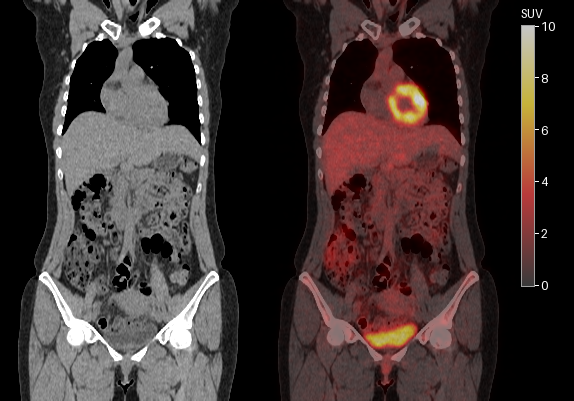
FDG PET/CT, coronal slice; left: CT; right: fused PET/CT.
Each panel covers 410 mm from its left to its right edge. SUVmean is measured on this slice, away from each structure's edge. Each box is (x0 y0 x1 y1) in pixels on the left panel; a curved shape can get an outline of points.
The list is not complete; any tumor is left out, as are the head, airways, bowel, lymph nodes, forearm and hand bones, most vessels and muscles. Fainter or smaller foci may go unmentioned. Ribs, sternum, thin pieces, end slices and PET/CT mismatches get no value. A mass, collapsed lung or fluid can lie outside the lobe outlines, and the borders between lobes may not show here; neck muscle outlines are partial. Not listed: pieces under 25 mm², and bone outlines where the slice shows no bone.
The plane lies in the front part of the trunk.
Outlined structures:
Bladder: (104 324 156 348); SUV up to 8.3 here
Liver: (62 112 188 194); mean SUV 2.3
Lower lobe of the left lung: (169 101 200 141); mean SUV 0.6, well below the liver
Lower lobe of the right lung: (63 120 70 132)
Middle lobe of the right lung: (65 81 104 121); mean SUV 0.4, well below the liver
Upper lobe of the left lung: (133 39 196 117); mean SUV 0.4, well below the liver
Upper lobe of the right lung: (70 39 116 85); mean SUV 0.4, well below the liver
Pancreas: (112 176 127 201) and (128 169 153 185); mean SUV 1.8, below the liver
Spleen: (185 135 198 156); mean SUV 1.7, below the liver
Stomach with its contents: (154 150 181 170); mean SUV 1.1, below the liver
Heart muscle: outline 138,84 151,84 164,97 168,107 168,115 163,125 156,128 145,128 138,125 131,110 130,96 134,99 137,113 145,124 150,126 158,124 162,121 164,115 163,105 157,94 150,89 140,91; mean SUV 6.8, well above the liver
Right atrium: (100 75 123 113); mean SUV 1.1, below the liver
Left ventricle: (131 88 163 125); mean SUV 5.1, well above the liver
Right ventricle: (115 94 139 126); mean SUV 1.6, below the liver
Aorta: (114 49 132 91) and (124 219 132 244); mean SUV 1.7, below the liver
Left common iliac artery: (128 245 135 259)
Left iliac artery: (157 304 159 308)
Right common iliac artery: (116 245 127 263)
Right iliac artery: (93 302 97 308)
Left external iliac vein: (154 309 161 321)
Right external iliac vein: (91 309 97 319)
Pulmonary artery: (129 64 143 81); mean SUV 1.5, below the liver
Left gluteus medius: (205 283 218 336); mean SUV 0.5
Right gluteus medius: (32 292 45 331); mean SUV 0.5
Left gluteus minimus: (195 292 207 340); mean SUV 0.6
Right gluteus minimus: (44 287 58 325); mean SUV 0.5
Left iliopsoas muscle: outline 152,268 156,268 161,275 171,298 175,294 184,292 201,275 204,275 198,291 173,318 164,318 161,307 154,295 and (179 356 190 372); mean SUV 0.6
Right iliopsoas muscle: (57 283 92 319) and (59 347 73 366); mean SUV 0.5
Left iliac bone and acetabulum: outline 212,270 217,274 217,280 203,290 191,317 190,327 177,327 168,335 170,338 164,344 154,338 169,320 174,319 182,312 201,288 206,275; mean SUV 1.6
Left pubis: (131 347 146 361)
Right pelvic bone: outline 42,272 47,272 50,275 72,316 75,319 85,320 90,324 104,342 120,354 121,359 115,361 110,355 107,345 101,340 87,342 79,331 66,325 51,289 39,278; mean SUV 1.4
Left clavicle: (139 17 159 35); mean SUV 0.6
Right clavicle: (101 21 120 38); mean SUV 0.8
Left femur: (169 328 190 349); mean SUV 0.8
Right femur: (66 328 83 346); mean SUV 0.8
Right ribs: (96 34 102 40) and (82 43 86 51) and (71 60 75 68) and (65 77 69 83) and (63 92 67 100) and (62 107 65 115) and (57 126 62 134) and (56 148 60 156) and (58 169 62 177)
Left ribs: (157 34 164 38) and (176 39 181 46) and (189 51 193 59) and (194 66 198 72) and (197 81 200 87) and (197 96 200 104) and (199 114 203 123) and (201 133 203 143) and (201 156 204 164) and (197 184 200 190)